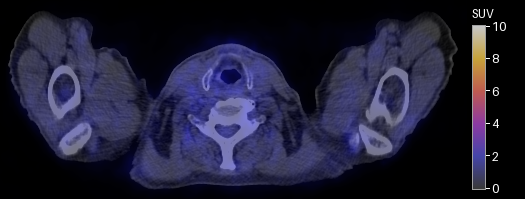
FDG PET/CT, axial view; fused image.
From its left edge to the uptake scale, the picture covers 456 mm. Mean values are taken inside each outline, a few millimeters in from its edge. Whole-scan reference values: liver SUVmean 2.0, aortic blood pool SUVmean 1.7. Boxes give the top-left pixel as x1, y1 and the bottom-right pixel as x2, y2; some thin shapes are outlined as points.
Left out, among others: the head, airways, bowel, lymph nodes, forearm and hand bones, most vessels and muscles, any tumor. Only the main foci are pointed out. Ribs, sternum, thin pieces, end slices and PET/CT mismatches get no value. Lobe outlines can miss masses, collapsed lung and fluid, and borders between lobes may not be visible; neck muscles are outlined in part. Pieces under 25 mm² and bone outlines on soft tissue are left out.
Level of the lower cervical spine.
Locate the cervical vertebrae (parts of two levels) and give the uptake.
At x1=216 y1=97 x2=252 y2=107 and outline 252,105 244,113 246,120 259,116 264,120 232,145 234,167 221,167 224,161 221,145 193,124 189,114 208,122 212,110 219,116 231,117; SUVmean about 1.4.
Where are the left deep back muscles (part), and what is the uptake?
At x1=236 y1=139 x2=263 y2=166; SUVmean about 1.0.
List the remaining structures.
Right humerus: x1=48 y1=65 x2=79 y2=120; SUVmean about 0.9
Left scapula: x1=359 y1=122 x2=391 y2=155; SUVmean about 0.8
Left clavicle: x1=351 y1=133 x2=358 y2=143
Left humerus: x1=367 y1=67 x2=408 y2=127; SUVmean about 0.7
Right deep back muscles (part): x1=184 y1=137 x2=215 y2=164; SUVmean about 1.1
Right scapula: x1=60 y1=122 x2=90 y2=154; SUVmean about 1.0